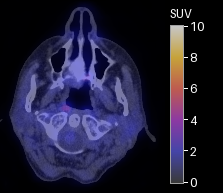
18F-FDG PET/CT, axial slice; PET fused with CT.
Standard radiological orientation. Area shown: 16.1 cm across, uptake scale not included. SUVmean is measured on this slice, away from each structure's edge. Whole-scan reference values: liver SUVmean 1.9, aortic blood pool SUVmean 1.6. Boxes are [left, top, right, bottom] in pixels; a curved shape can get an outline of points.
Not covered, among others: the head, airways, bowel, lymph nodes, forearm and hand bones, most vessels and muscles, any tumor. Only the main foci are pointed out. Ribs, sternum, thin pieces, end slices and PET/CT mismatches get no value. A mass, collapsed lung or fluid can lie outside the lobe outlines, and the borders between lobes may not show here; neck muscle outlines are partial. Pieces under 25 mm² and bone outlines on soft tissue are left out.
Level of the upper cervical spine.
Cervical vertebrae (parts of two levels), [37, 113, 67, 136] and [82, 114, 110, 140] and [68, 114, 80, 126], mean SUV 1.6.